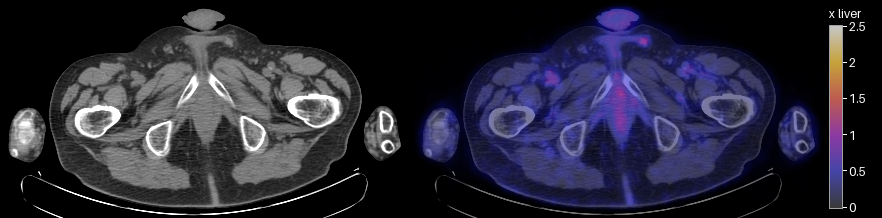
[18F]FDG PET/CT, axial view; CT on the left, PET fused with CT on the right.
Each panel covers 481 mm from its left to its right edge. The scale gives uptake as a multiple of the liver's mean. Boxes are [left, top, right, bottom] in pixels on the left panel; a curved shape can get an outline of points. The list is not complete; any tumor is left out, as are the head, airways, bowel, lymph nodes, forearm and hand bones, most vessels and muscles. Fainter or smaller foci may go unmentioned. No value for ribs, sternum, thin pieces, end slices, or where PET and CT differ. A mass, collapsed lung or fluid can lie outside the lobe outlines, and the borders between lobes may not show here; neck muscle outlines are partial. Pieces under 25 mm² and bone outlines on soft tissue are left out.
Pelvis.
The left gluteus maximus is at [234, 139, 314, 183], mean uptake 0.2 times the liver's. The right gluteus maximus is at [95, 148, 188, 187], mean uptake 0.3 times the liver's. Left iliopsoas [282, 76, 301, 94]: mean uptake 0.3 times the liver's. Right iliopsoas, [105, 85, 124, 104], mean uptake 0.3 times the liver's. Left ischium, [240, 116, 265, 151], mean uptake 0.2 times the liver's. The left pubic bone is at outline 209,74 213,75 220,82 229,95 232,104 222,99 211,86 208,82. The right ischium is at [146, 121, 170, 156], mean uptake 0.3 times the liver's. Right pubic bone at outline 193,76 196,76 198,83 190,96 178,106 178,102. The left femur is at [287, 93, 339, 127], mean uptake 0.2 times the liver's. The right femur is at [74, 105, 120, 138], mean uptake 0.2 times the liver's.